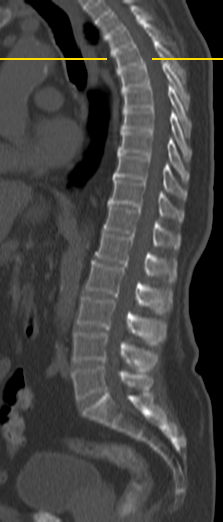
The yellow line on this side view shows where the following axial slice lies.
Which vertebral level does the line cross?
The slice is at T5.
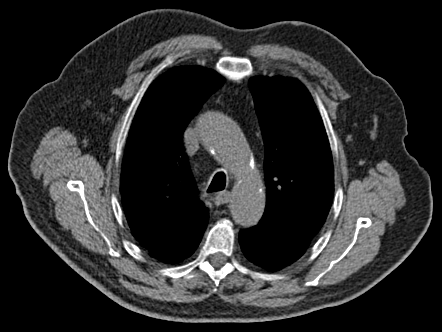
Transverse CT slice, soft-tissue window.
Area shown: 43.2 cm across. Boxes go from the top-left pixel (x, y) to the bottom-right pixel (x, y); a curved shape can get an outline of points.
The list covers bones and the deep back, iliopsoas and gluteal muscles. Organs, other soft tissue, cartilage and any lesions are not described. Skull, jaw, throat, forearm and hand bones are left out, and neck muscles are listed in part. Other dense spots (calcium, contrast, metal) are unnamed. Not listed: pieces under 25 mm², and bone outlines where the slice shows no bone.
The T5 vertebra is at (204, 220) to (233, 254) and (201, 266) to (233, 284). The part of T6 is at (201, 262) to (211, 268) and (221, 263) to (231, 268). Left 3rd rib at (320, 103) to (337, 156). Left 4th rib: (334, 189) to (342, 217). Left 5th rib at (309, 232) to (330, 259). Left 6th rib: (263, 275) to (277, 279) and (235, 262) to (245, 271). Right 3rd rib: outline (161, 65) (165, 65) (148, 83) (134, 109) (117, 161) (118, 137) (127, 112) (147, 77). Right 4th rib at (112, 197) to (122, 225). The right 5th rib is at (124, 242) to (143, 259). Right 6th rib at (163, 254) to (203, 276). Sternum at (217, 58) to (251, 80). Left scapula: outline (361, 217) (369, 219) (370, 224) (358, 230) (355, 241) (348, 251) (321, 275) (316, 284) (307, 284) (345, 251) (353, 240) (357, 220). Right scapula at outline (69, 181) (80, 181) (83, 184) (91, 219) (118, 255) (110, 253) (107, 241) (88, 219) (80, 194) (68, 187). The left deep back muscles are at (221, 272) to (256, 291). Right deep back muscles: (178, 274) to (211, 293).